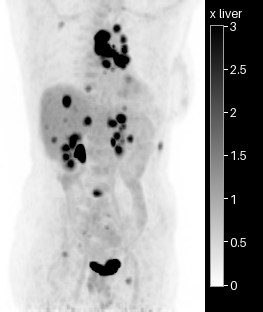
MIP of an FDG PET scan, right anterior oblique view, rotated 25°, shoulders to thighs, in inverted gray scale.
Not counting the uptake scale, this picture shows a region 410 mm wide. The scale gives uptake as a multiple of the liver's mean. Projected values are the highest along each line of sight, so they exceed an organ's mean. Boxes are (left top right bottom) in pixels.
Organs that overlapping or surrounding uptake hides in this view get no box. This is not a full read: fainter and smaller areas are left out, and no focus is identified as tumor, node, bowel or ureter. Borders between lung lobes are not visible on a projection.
[{"structure": "heart", "location": "(93 66 155 112)", "uptake": "peak uptake 1.6 times the liver's mean"}, {"structure": "liver", "location": "(37 84 145 165)", "uptake": "projected value about 1.1 x the liver's mean"}, {"structure": "left kidney", "location": "(102 114 129 165)", "uptake": "peak above 3 times the liver's mean, the top of the scale"}, {"structure": "right kidney", "location": "(52 129 87 180)", "uptake": "peak above 3 times the liver's mean, the top of the scale"}, {"structure": "urinary bladder", "location": "(87 259 122 277)", "uptake": "peak above 3 times the liver's mean, the top of the scale"}]
Increased uptake in the chest, near the midline covers (92 29 131 70) (peak above 3 times the liver's mean, the top of the scale). A focus of increased uptake lies over the liver, at (62 95 70 106); peak above 3 times the liver's mean, the top of the scale. A focus of increased uptake lies in the chest, left of the midline, at (111 24 122 32); peak above 3 times the liver's mean, the top of the scale. A focus of increased uptake lies over the liver, at (84 116 92 125); peak above 3 times the liver's mean, the top of the scale. There is a focus of increased uptake over the spine (peak above 3 times the liver's mean, the top of the scale), at (92 189 102 197).
Further areas of uptake project over the abdomen or pelvis at (127 134 133 142); peak above 3 times the liver's mean, the top of the scale.